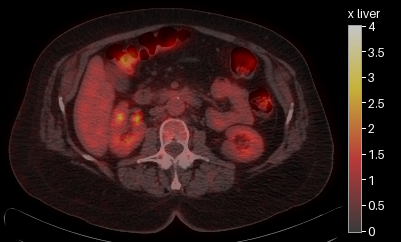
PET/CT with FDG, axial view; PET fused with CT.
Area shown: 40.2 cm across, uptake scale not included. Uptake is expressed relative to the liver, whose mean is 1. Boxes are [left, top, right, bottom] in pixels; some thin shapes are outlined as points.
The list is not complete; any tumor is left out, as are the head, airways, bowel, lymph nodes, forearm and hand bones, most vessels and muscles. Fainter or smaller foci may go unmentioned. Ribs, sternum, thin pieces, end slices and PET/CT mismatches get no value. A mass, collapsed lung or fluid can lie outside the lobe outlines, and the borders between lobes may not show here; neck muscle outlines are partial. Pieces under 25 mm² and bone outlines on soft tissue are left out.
Abdomen.
The gallbladder is at [104, 64, 128, 91], mean uptake 0.6 times the liver's. Left kidney, [221, 125, 262, 161], mean uptake 1.0 times the liver's. Right kidney [107, 102, 144, 156]: mean uptake 1.3 times the liver's. Liver [74, 56, 114, 156]: mean uptake on this slice 1.0 times the whole liver's mean. Pancreas at [157, 88, 166, 96]. Stomach at [181, 52, 191, 60]. The aorta is at [166, 99, 184, 115], mean uptake 0.8 times the liver's. The inferior vena cava is at [149, 106, 162, 115]. Left deep back muscles [181, 162, 231, 196]: mean uptake 0.3 times the liver's. Right deep back muscles [120, 165, 168, 194]: mean uptake 0.3 times the liver's. Left psoas [192, 130, 209, 153]: mean uptake 0.3 times the liver's. Right psoas, [143, 128, 155, 153], mean uptake 0.4 times the liver's. The vertebrae (parts of two levels) are at outline 169,119 180,120 185,124 188,150 207,158 207,161 196,158 187,165 182,158 175,161 168,158 163,167 152,160 138,162 160,150 160,128 and [179, 159, 184, 167] and [164, 160, 170, 167] and [171, 176, 179, 188], mean uptake 0.9 times the liver's.
On PET there is increased uptake at [118, 114, 121, 120] and [135, 114, 138, 122], in or next to the right kidney (highest among them: peak uptake 2.4 times the liver's mean).
There is increased uptake at [121, 57, 128, 63] (peak uptake 2.2 times the liver's mean).